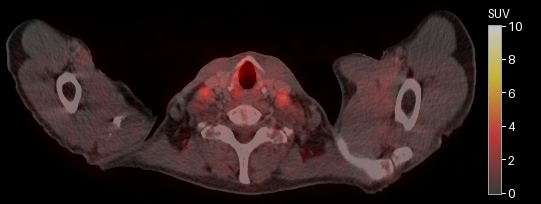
PET/CT with FDG, axial view; fused image.
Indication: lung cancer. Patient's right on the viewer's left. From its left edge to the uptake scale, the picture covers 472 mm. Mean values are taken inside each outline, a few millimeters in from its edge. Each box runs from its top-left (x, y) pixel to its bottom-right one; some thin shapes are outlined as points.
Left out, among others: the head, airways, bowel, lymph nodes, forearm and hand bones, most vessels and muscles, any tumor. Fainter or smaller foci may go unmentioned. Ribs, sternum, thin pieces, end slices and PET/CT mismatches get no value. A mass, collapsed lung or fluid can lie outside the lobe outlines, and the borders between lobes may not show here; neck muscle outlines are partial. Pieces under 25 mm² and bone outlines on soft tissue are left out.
Level of the thoracic inlet.
[{"structure": "left thyroid lobe", "location": "(266, 78) to (272, 88)"}, {"structure": "right thyroid lobe", "location": "(217, 71) to (229, 88)"}, {"structure": "left deep back muscles", "location": "(251, 150) to (277, 176)", "uptake": "SUVmean about 0.9"}, {"structure": "right deep back muscles", "location": "(206, 143) to (234, 172)", "uptake": "SUVmean about 1.0"}, {"structure": "left clavicle", "location": "outline (338, 137) (362, 158) (390, 160) (391, 172) (379, 178) (369, 177) (342, 156) (336, 142)"}, {"structure": "left humerus", "location": "(395, 79) to (420, 131)", "uptake": "SUVmean about 0.6"}, {"structure": "right humerus", "location": "(57, 73) to (80, 113)", "uptake": "SUVmean about 0.6"}, {"structure": "left scapula", "location": "(393, 147) to (411, 164)"}, {"structure": "vertebrae (parts of two levels)", "location": "(228, 105) to (260, 124) and outline (209, 125) (225, 126) (243, 145) (264, 126) (282, 131) (285, 141) (268, 139) (255, 145) (247, 157) (248, 182) (241, 182) (240, 157) (234, 146) (223, 139) (201, 135)", "uptake": "SUVmean about 1.2"}, {"structure": "right rib", "location": "(198, 123) to (207, 128)"}, {"structure": "left rib", "location": "(282, 128) to (291, 134)"}]
Focal uptake in the lower neck, left of the midline, at (278, 92) to (287, 102): peak SUV 4.4 in this picture. There is a focus of increased uptake in the lower neck, near the midline (peak SUV 4.1 in this picture), at (235, 64) to (244, 79). A focus of increased uptake lies in the lower neck, right of the midline, at (201, 88) to (209, 96); peak SUV 4.0 in this picture.